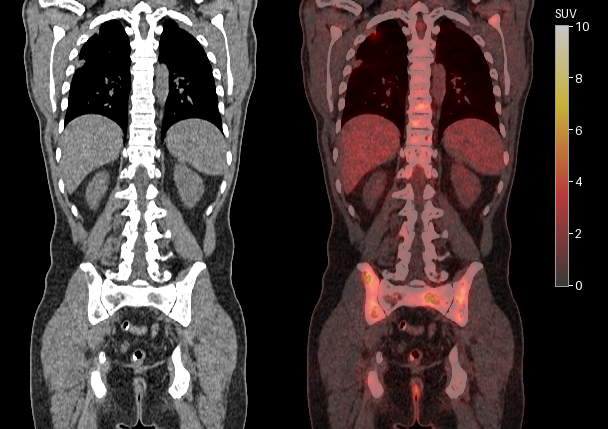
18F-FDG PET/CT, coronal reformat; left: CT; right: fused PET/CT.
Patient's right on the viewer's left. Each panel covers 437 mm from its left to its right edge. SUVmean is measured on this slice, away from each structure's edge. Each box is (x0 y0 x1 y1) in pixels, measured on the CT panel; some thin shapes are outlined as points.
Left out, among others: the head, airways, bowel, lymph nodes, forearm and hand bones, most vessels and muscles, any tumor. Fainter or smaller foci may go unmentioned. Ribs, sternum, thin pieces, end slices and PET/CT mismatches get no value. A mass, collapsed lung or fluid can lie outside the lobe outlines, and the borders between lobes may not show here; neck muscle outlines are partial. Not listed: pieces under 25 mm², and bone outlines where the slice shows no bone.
The plane lies in the back part of the trunk.
Anatomy and uptake:
Left kidney: (173 163 203 207)
Right kidney: (85 170 109 207)
Liver: (60 114 123 192); SUVmean 2.2
Left lower lobe: (161 64 222 138); SUVmean 0.8
Right lower lobe: (65 62 129 136); SUVmean 0.7
Left upper lobe: (159 19 210 70); SUVmean 0.6
Right upper lobe: (76 21 129 72); SUVmean 0.6
Spleen: (166 120 224 173); SUVmean 2.0
Aorta: (155 64 168 106); SUVmean 1.5
Left deep back muscles: (148 0 161 6)
Right deep back muscles: (119 0 135 8) and (112 232 115 237)
Left gluteus maximus: (197 309 235 428); SUVmean 0.7
Right gluteus maximus: (43 303 83 428); SUVmean 0.5
Left gluteus medius: (192 272 213 332); SUVmean 0.7
Right gluteus medius: (65 270 87 329); SUVmean 0.6
Left ilium: outline 195,262 203,262 205,267 196,275 191,288 189,321 187,325 183,325 177,319 168,315 177,299 177,283 185,280; SUVmean 2.7 away from the foci
Left hip bone: (168 345 188 398); SUVmean 1.5
Right ilium: (79 262 107 323); no mean, as the focus overlaps it
Right ischium: (91 367 106 398); SUVmean 2.1
Right hip bone: (99 352 104 364)
Sacrum: (101 279 175 314); SUVmean 2.0 away from the focus
Left clavicle: (196 0 201 3)
Right clavicle: (58 0 83 14); SUVmean 1.0
Left scapula: outline 216,13 221,13 222,17 221,25 226,39 231,73 231,93 228,93 225,39 221,30 216,25 213,25 211,21; SUVmean 2.9
Right scapula: outline 55,24 61,26 64,35 54,45 51,58 54,101 54,110 52,110 49,81 51,51 54,42 53,28 and (39 0 58 6); SUVmean 1.3
Vertebrae (parts of 17 levels): (131 2 151 14) and (146 7 165 23) and (121 9 139 23) and (132 24 154 42) and (133 43 154 55) and (133 58 153 70) and (133 71 153 83) and (131 84 151 98) and (131 99 153 111) and (130 114 155 128) and (128 129 153 143) and (127 146 155 162) and (127 165 137 177) and (144 165 153 177) and (116 184 135 198) and (147 185 156 198) and (119 200 139 229) and (145 200 164 226) and (122 221 137 250) and outline 152,223 154,223 157,232 164,234 166,230 168,230 170,235 168,237 164,235 156,237 149,248 145,234 150,231 and (121 244 133 265) and (146 244 171 261) and (105 262 130 280) and (148 262 170 282) and (133 279 147 284); SUVmean 2.3 outside the focus
Right ribs: (90 11 120 27) and (126 26 132 35) and (77 36 86 44) and (130 41 134 48) and (69 51 76 59) and (131 54 133 61) and (66 66 73 76) and (62 82 68 93) and (62 99 66 110) and (58 120 62 132) and (56 148 59 162) and (123 150 126 154) and (121 169 126 177) and (58 180 62 192) and (71 206 76 214)
Left ribs: (166 11 191 25) and (155 26 161 33) and (197 36 206 46) and (154 41 157 48) and (207 52 214 63) and (213 69 219 80) and (216 86 222 96) and (218 103 223 113) and (223 126 226 136) and (227 152 231 164) and (156 152 159 156) and (155 169 159 177) and (221 182 224 192) and (207 206 210 214)
A focus of increased uptake lies in the right ilium, at (87 270 100 291); peak SUV 6.0 in this picture. Focal uptake in the sacrum, at (144 292 160 304): peak SUV 5.1 in this picture. A focus of increased uptake lies in the left ilium, at (179 287 187 302); peak SUV 5.0 in this picture. Focal uptake in the right ilium, at (91 296 101 317): peak SUV 5.0 in this picture. There is a focus of increased uptake in the spine (peak SUV 4.8 in this picture), at (138 103 149 110). There is a focus of increased uptake in the left ilium (peak SUV 4.0 in this picture), at (186 281 187 284).
There is also increased uptake at (137 386 140 394) (peak SUV 4.9 in this picture), outside the named organs.